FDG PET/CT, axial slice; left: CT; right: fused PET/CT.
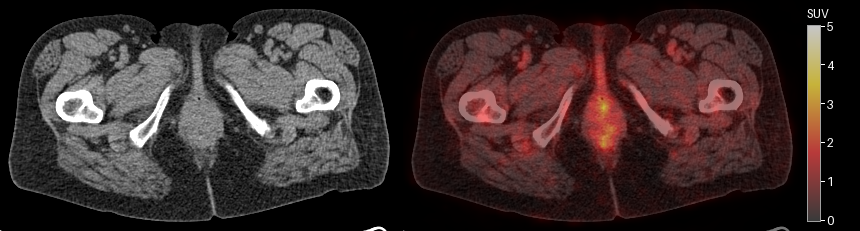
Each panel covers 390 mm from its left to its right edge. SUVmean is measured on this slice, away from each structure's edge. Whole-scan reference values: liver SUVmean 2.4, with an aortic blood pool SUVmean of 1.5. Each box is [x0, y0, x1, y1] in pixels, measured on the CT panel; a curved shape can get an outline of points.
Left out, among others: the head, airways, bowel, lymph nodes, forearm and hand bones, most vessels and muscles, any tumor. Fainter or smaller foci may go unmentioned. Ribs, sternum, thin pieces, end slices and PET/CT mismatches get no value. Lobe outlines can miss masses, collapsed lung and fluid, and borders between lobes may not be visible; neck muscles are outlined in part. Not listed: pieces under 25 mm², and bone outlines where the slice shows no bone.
The slice passes through the pelvis.
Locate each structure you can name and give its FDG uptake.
Anatomy and uptake:
- Left gluteus maximus: [263, 127, 355, 183]; SUVmean about 0.5
- Right gluteus maximus: [57, 136, 167, 196]; SUVmean about 0.5
- Right iliopsoas: [94, 84, 98, 89]
- Left inferior pubic (ischiopubic) ramus and ischium: outline 226,84 238,93 244,105 259,120 267,124 268,131 260,134 252,128 229,94
- Right inferior pubic (ischiopubic) ramus and ischium: outline 169,86 168,99 155,131 141,146 136,145 129,132 148,119 160,95; SUVmean about 0.8
- Left femur: [296, 79, 339, 112]; SUVmean about 0.9
- Right femur: [55, 89, 102, 122]; SUVmean about 1.1